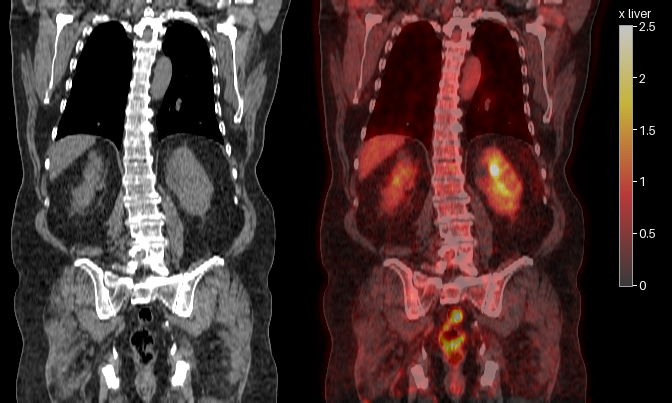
PET/CT with FDG, coronal slice; left: CT; right: fused PET/CT.
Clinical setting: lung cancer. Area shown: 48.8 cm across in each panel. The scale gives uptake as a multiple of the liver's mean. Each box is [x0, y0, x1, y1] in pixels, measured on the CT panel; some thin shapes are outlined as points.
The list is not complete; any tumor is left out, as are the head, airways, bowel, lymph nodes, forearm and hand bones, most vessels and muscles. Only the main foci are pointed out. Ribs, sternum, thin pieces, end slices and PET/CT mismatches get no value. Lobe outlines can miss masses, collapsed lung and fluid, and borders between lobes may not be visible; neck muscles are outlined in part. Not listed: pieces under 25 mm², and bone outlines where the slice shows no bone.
The plane lies in the back part of the trunk.
The left kidney is at [166, 150, 213, 215], about 1.3 x liver. The right kidney is at [71, 153, 104, 208], about 1.0 x liver. Liver [49, 134, 95, 180]: here 0.9 times the whole liver's mean. Lower lobe of the left lung [158, 44, 223, 143]: about 0.3 x liver. The lower lobe of the right lung is at [57, 53, 131, 146], about 0.3 x liver. Upper lobe of the left lung, [165, 22, 210, 65], about 0.2 x liver. Upper lobe of the right lung [81, 22, 131, 58]: about 0.2 x liver. The spleen is at [176, 147, 187, 152]. Aorta, [151, 56, 171, 99], about 0.8 x liver. The left paraspinal muscles are at [153, 0, 170, 15], about 0.4 x liver. Right paraspinal muscles, [125, 0, 143, 21], about 0.5 x liver. Left gluteus maximus [222, 328, 248, 371]: about 0.4 x liver. The right gluteus maximus is at [48, 319, 79, 396], about 0.4 x liver. Left gluteus medius, [196, 266, 247, 327], about 0.3 x liver. The right gluteus medius is at [51, 266, 95, 324], about 0.3 x liver. The left psoas muscle is at [161, 191, 182, 255], about 0.3 x liver. Right psoas muscle [109, 191, 122, 243]: about 0.3 x liver. Left iliac bone, outline 214,256 223,259 223,265 216,265 215,268 210,268 209,271 204,272 194,287 190,315 178,315 175,309 184,275 190,275 191,272 195,272 199,266 204,266 205,262 208,259 213,259, about 0.6 x liver. Left ischium [172, 359, 188, 386]: about 0.3 x liver. The left pelvic bone is at [171, 344, 176, 355]. The right iliac bone is at outline 76,259 88,259 93,266 101,269 102,283 105,290 108,291 108,305 111,312 108,318 99,318 95,305 95,284 84,268 74,265, about 0.7 x liver. Right ischium at [102, 366, 118, 390]. Right pelvic bone: [113, 350, 116, 358]. Sacrum [104, 272, 182, 315]: about 0.6 x liver. Left clavicle: [218, 0, 230, 5]. The left scapula is at outline 229,16 234,16 234,24 237,31 234,58 237,90 239,96 242,97 242,115 239,121 235,121 236,112 238,111 238,97 234,83 232,44 227,34 220,33 218,30 218,25 226,22 and [235, 0, 251, 5], about 0.4 x liver. Right scapula, outline 59,9 62,12 66,12 67,16 72,16 72,21 70,24 65,24 58,34 52,83 50,90 47,91 47,102 44,102 46,91 48,90 47,84 51,80 57,33 56,16, about 0.5 x liver. The vertebrae (parts of 18 levels) are at [147, 0, 151, 2] and [144, 6, 153, 15] and [136, 9, 171, 27] and [134, 28, 143, 36] and [150, 28, 158, 43] and [136, 44, 156, 58] and [134, 56, 153, 71] and [133, 72, 149, 86] and [129, 84, 148, 99] and [127, 100, 149, 111] and [126, 112, 151, 127] and [124, 128, 149, 143] and [124, 144, 151, 158] and [123, 159, 153, 180] and [123, 178, 154, 196] and [127, 200, 160, 221] and [130, 222, 163, 240] and [129, 244, 165, 261] and [112, 262, 136, 271] and [151, 266, 167, 274], about 0.7 x liver. Right ribs at [93, 16, 105, 24] and [124, 25, 132, 33] and [83, 28, 91, 36] and [133, 37, 136, 46] and [76, 44, 82, 52] and [70, 59, 75, 71] and [66, 81, 70, 90] and [60, 100, 65, 111] and [52, 128, 56, 140] and [45, 159, 48, 168] and [45, 197, 48, 205]. Left ribs at [173, 9, 196, 21] and [159, 28, 165, 36] and [202, 31, 209, 40] and [158, 44, 160, 49] and [210, 47, 215, 58] and [213, 66, 217, 74] and [214, 84, 219, 96] and [215, 103, 220, 115] and [219, 122, 224, 133] and [226, 144, 230, 155] and [233, 169, 236, 177] and [235, 197, 237, 202].
Increased uptake in or close to the left kidney lies at [181, 162, 190, 177] and [190, 184, 193, 190]; highest among them: peak above the display maximum of 2.5 x liver.
There is also increased uptake at [144, 312, 151, 321] (peak above the display maximum of 2.5 x liver), outside the named organs. Uptake is also increased at [141, 337, 151, 346] and [137, 344, 139, 349] (brightest of these: up to 2.3 x liver).